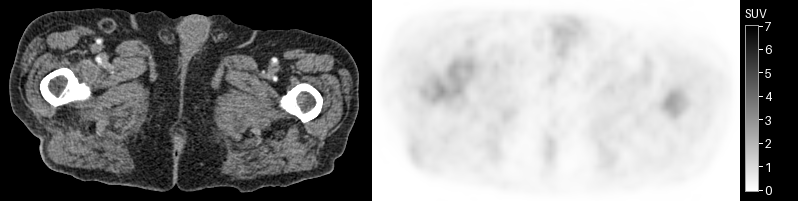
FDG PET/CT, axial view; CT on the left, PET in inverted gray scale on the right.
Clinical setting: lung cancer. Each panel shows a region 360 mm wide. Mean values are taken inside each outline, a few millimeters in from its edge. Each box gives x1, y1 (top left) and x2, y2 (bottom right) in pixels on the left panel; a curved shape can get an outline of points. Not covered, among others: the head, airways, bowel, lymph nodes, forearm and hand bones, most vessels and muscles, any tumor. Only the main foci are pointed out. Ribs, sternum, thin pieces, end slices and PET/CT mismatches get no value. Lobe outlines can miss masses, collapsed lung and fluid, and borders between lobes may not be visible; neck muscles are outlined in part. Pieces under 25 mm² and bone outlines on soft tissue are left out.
Upper thighs.
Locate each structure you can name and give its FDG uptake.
Anatomy and uptake:
Left gluteus maximus: x1=226 y1=135 x2=314 y2=175; SUVmean about 0.6
Right gluteus maximus: x1=47 y1=124 x2=131 y2=171; SUVmean about 0.6
Left femur: x1=282 y1=83 x2=322 y2=122; SUVmean about 1.7
Right femur: x1=40 y1=68 x2=89 y2=106; SUVmean about 1.7